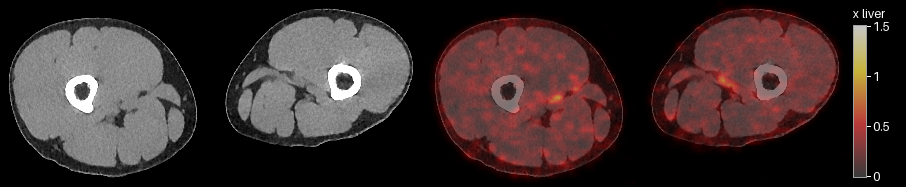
[18F]FDG PET/CT, axial slice; left: CT; right: fused PET/CT.
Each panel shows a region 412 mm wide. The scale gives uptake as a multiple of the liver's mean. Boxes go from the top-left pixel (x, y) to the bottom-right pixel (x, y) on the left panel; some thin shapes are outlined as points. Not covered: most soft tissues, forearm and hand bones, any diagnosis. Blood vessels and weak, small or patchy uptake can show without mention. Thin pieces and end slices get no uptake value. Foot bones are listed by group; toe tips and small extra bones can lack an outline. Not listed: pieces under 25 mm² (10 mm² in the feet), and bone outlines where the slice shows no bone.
Thigh level.
Anatomy and uptake:
- Left femur: (328, 63) to (362, 99); mean uptake 0.1 times the liver's
- Right femur: (65, 74) to (98, 112); mean uptake 0.1 times the liver's